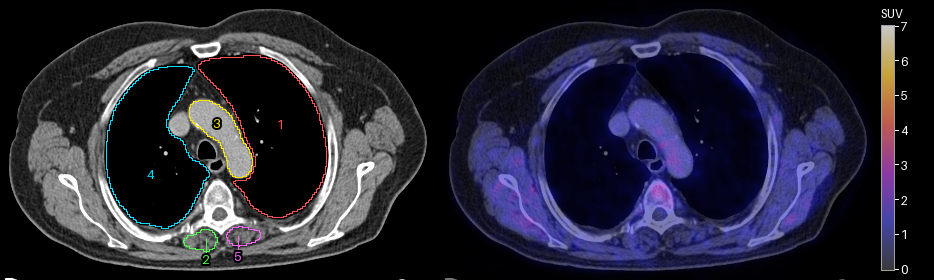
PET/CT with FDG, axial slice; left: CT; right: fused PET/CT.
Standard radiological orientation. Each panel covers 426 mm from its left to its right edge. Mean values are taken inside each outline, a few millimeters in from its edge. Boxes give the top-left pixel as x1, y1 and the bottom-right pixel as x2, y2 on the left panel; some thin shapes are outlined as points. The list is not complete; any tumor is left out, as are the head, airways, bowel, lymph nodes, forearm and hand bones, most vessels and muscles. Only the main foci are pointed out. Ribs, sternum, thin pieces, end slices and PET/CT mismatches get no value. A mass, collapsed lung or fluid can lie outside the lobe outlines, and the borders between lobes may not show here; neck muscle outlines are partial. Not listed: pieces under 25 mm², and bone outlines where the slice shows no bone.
The slice passes through the chest.
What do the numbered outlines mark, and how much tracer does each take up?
1: left upper lobe, SUVmean about 0.3
2: right deep back muscles, SUVmean about 1.1
3: aorta, SUVmean about 1.5
4: right upper lobe, SUVmean about 0.4
5: left deep back muscles, SUVmean about 0.8
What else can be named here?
Left scapula: outline 365,162 372,162 373,166 361,177 359,194 337,227 342,234 309,245 311,239 328,234 351,204 358,190 357,168
Right scapula: outline 60,174 68,174 75,179 85,212 111,237 121,242 123,247 108,244 107,234 84,215 77,193 60,181
Sternum: x1=192 y1=42 x2=219 y2=57
Vertebra: x1=190 y1=181 x2=251 y2=233; SUVmean about 1.9
Right ribs: outline 149,60 154,60 152,65 126,87 111,112 101,122 116,92 138,66 and outline 101,181 108,187 117,208 133,226 150,235 175,234 168,239 149,240 130,233 107,205 and x1=180 y1=222 x2=189 y2=233
Left ribs: x1=267 y1=50 x2=312 y2=91 and outline 330,124 336,140 336,171 331,188 316,213 302,225 284,231 280,227 302,223 318,202 329,166